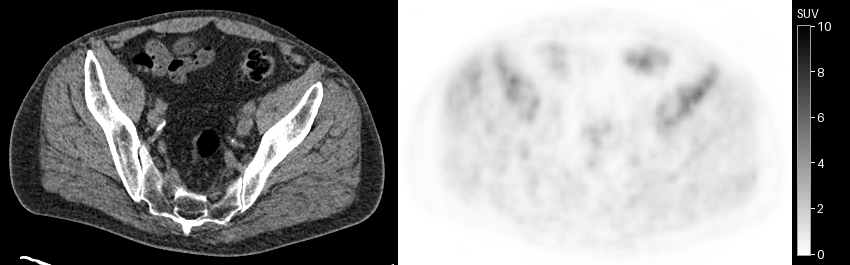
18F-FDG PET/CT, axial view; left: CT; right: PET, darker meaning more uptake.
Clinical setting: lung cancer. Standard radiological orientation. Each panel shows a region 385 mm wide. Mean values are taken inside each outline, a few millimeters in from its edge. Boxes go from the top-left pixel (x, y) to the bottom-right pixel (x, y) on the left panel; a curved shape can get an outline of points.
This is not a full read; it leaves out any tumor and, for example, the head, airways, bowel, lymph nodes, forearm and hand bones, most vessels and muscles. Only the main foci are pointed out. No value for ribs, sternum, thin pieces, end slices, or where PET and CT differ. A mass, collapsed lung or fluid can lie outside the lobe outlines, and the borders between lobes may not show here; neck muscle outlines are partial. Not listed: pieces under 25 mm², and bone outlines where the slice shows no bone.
Pelvic level.
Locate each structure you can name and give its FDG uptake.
The left iliac artery is at (244, 101) to (255, 112). Right iliac artery at (156, 99) to (166, 112). The left iliac vein is at (238, 113) to (252, 135). The right iliac vein is at (147, 110) to (158, 126). Right deep back muscles at (156, 218) to (178, 229). The left gluteus maximus is at (235, 173) to (355, 235), SUVmean 1.1. Right gluteus maximus outline (42, 145) (72, 159) (127, 193) (143, 216) (143, 224) (128, 223) (100, 207) (51, 189) (45, 181) (39, 158): SUVmean 0.9. Left gluteus medius, (278, 95) to (357, 178), SUVmean 1.0. The right gluteus medius is at (44, 65) to (112, 169), SUVmean 1.4. Left gluteus minimus, outline (330, 90) (337, 90) (341, 95) (329, 127) (306, 152) (291, 155) (293, 148) (312, 132) (324, 96), SUVmean 1.4. Right gluteus minimus, outline (78, 56) (81, 59) (84, 101) (103, 131) (103, 140) (93, 137) (71, 103) (67, 71) (70, 62), SUVmean 2.1. Left iliopsoas, (256, 67) to (318, 127), SUVmean 2.3 outside the focus. Right iliopsoas (96, 47) to (144, 117): SUVmean 2.4. Left ilium, outline (318, 81) (322, 84) (322, 99) (311, 128) (304, 139) (270, 170) (256, 199) (243, 211) (243, 176) (254, 162) (263, 135) (298, 106) (309, 87), SUVmean 1.2. Right ilium outline (88, 51) (92, 52) (101, 69) (110, 96) (135, 129) (138, 140) (136, 156) (141, 169) (141, 185) (136, 197) (131, 197) (126, 191) (105, 132) (85, 99) (83, 67): SUVmean 1.2. Sacrum outline (140, 147) (147, 150) (161, 176) (159, 191) (166, 203) (173, 202) (177, 189) (184, 189) (204, 196) (205, 202) (213, 206) (221, 203) (229, 187) (241, 178) (241, 209) (234, 212) (225, 225) (206, 220) (201, 225) (191, 226) (188, 232) (172, 218) (153, 214) (148, 203) (140, 199): SUVmean 0.8.
There is a focus of increased uptake in the left iliopsoas (peak SUV 5.5 in this picture), at (285, 87) to (305, 109).